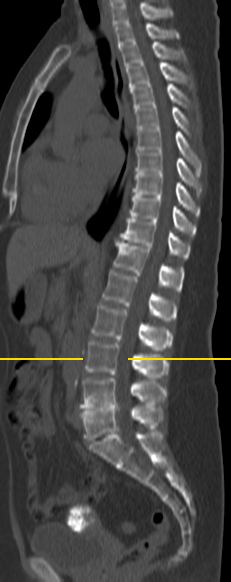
Sagittal CT along the spine; the yellow line, broken over the vertebra, marks the level of the next picture.
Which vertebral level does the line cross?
The slice is at L3.
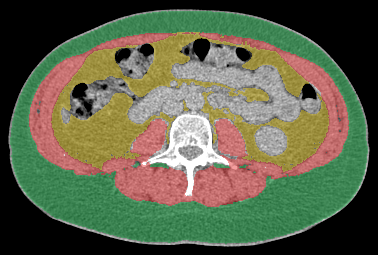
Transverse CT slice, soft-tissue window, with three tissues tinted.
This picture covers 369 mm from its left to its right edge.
Body composition at L3:
Yellow: visceral fat, 122 cm²
Red: skeletal muscle, 138 cm²
Green: subcutaneous fat, 242 cm²